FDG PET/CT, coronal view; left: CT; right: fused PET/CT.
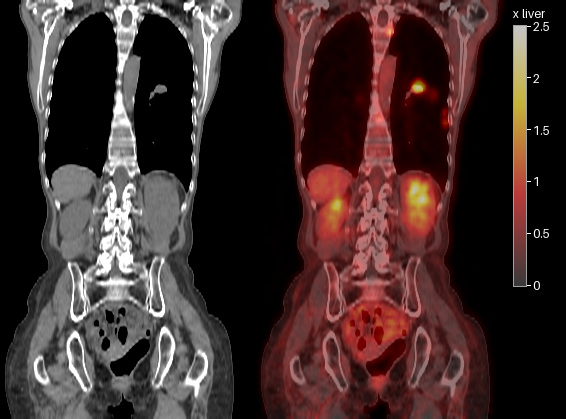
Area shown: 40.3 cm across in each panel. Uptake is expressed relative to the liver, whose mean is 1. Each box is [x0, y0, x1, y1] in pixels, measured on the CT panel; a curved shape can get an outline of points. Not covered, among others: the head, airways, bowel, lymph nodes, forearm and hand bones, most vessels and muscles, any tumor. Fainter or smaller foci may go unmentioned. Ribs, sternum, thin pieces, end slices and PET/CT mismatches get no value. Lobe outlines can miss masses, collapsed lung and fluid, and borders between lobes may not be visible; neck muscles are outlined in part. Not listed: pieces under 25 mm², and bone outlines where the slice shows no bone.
The plane lies in the back part of the trunk.
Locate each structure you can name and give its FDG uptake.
Left kidney [145, 181, 178, 240]: mean uptake 1.5 times the liver's. Right kidney [60, 200, 88, 234]: mean uptake 1.3 times the liver's. Liver [51, 166, 93, 202]: here 0.9 times the whole liver's mean. The left lower lobe is at [135, 75, 191, 190], mean uptake 0.2 times the liver's. Right lower lobe [45, 69, 114, 177]: mean uptake 0.2 times the liver's. Left upper lobe, [133, 16, 192, 105], mean uptake 0.1 times the liver's. Right upper lobe [52, 13, 115, 96]: mean uptake 0.1 times the liver's. The aorta is at [124, 56, 140, 108], mean uptake 0.7 times the liver's. Left deep back muscles at [133, 235, 142, 243]. The right deep back muscles are at [108, 0, 115, 2] and [90, 253, 92, 259]. Left gluteus maximus, [182, 300, 209, 349], mean uptake 0.3 times the liver's. Right gluteus maximus, [31, 303, 53, 359] and [42, 410, 49, 418], mean uptake 0.3 times the liver's. The left gluteus medius is at [161, 266, 182, 324], mean uptake 0.3 times the liver's. The right gluteus medius is at [53, 269, 70, 321], mean uptake 0.3 times the liver's. The left hip bone is at [152, 325, 174, 387], mean uptake 0.3 times the liver's. Left ilium, [149, 256, 164, 315], mean uptake 0.4 times the liver's. Right hip bone, [67, 331, 91, 390], mean uptake 0.3 times the liver's. Right ilium [67, 263, 85, 321]: mean uptake 0.5 times the liver's. Sacrum, [84, 269, 148, 312], mean uptake 0.5 times the liver's. Left clavicle: [185, 3, 194, 8]. Right clavicle: [46, 0, 72, 8]. The left femur is at [185, 350, 207, 396], mean uptake 0.1 times the liver's. The right femur is at [34, 356, 48, 384]. The left humerus is at [210, 3, 231, 27], mean uptake 0.1 times the liver's. Right humerus: [33, 9, 36, 12]. The left scapula is at outline 193,6 198,6 203,16 209,16 211,24 217,28 217,33 211,38 206,99 204,100 202,112 197,112 197,109 200,109 202,105 204,38 201,33 200,19 194,18, mean uptake 0.2 times the liver's. The right scapula is at outline 55,6 63,6 63,15 61,18 56,19 52,33 47,41 41,78 41,102 43,108 38,108 37,88 40,80 40,66 45,40 42,16 45,9 54,9 and [26, 0, 44, 8], mean uptake 0.3 times the liver's. Vertebrae (parts of 16 levels) [120, 0, 134, 5] and [105, 0, 111, 8] and [128, 3, 148, 15] and [114, 6, 125, 15] and [115, 13, 137, 30] and [116, 31, 135, 43] and [118, 44, 130, 55] and [118, 56, 126, 71] and [115, 97, 123, 108] and [112, 109, 129, 124] and [110, 125, 134, 140] and [108, 144, 135, 162] and [107, 163, 119, 174] and [123, 163, 137, 177] and [103, 181, 115, 208] and [123, 184, 135, 208] and outline 107,197 109,197 111,213 114,213 115,209 120,209 121,213 125,213 127,200 129,200 135,209 141,209 140,215 137,215 136,212 128,212 125,227 119,227 118,218 115,219 113,227 108,227 108,213 93,212 94,206 100,209 101,206 105,205 and [101, 219, 107, 230] and [126, 219, 132, 234] and [89, 228, 92, 230] and [105, 228, 127, 249] and [100, 238, 104, 249] and [103, 241, 131, 262] and [88, 256, 110, 274] and [119, 256, 144, 271]: mean uptake 0.6 times the liver's. Right ribs at [107, 13, 112, 18] and [70, 25, 77, 33] and [58, 41, 63, 49] and [53, 59, 57, 68] and [48, 75, 52, 83] and [47, 94, 50, 102] and [45, 109, 49, 118] and [45, 128, 47, 140] and [42, 150, 44, 162] and [103, 166, 105, 171] and [45, 178, 47, 187] and [56, 200, 58, 208]. The left ribs are at [150, 3, 164, 15] and [138, 16, 143, 21] and [179, 28, 185, 37] and [188, 44, 192, 52] and [193, 66, 197, 74] and [193, 81, 197, 90] and [191, 97, 195, 105] and [192, 116, 195, 124] and [191, 134, 194, 143] and [191, 153, 195, 165] and [190, 181, 192, 190] and [182, 203, 185, 212].
Increased uptake in or close to the left kidney lies at [155, 184, 162, 193] and [161, 194, 169, 202]; highest among them: peak uptake 2.4 times the liver's mean.
A focus of increased uptake lies in the left lung field, in or next to the left upper lobe, at [157, 81, 168, 93]; peak uptake 2.2 times the liver's mean.